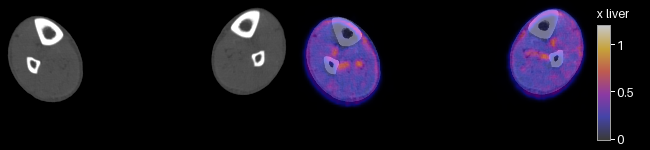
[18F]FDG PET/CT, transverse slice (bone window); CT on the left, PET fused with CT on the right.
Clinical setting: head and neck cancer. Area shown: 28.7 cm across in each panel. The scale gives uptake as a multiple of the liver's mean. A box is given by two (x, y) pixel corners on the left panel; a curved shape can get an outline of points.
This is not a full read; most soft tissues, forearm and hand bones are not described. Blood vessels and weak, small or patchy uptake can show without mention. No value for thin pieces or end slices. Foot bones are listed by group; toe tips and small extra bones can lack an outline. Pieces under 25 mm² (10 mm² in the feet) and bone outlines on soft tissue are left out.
The slice passes through the lower legs.
| Structure | Location | Uptake |
|---|---|---|
| left fibula | (251, 50)-(265, 67) | - |
| right fibula | (26, 56)-(40, 74) | - |
| left tibia | (230, 9)-(260, 38) | mean uptake 0.1 times the liver's |
| right tibia | (34, 17)-(62, 46) | mean uptake 0.1 times the liver's |